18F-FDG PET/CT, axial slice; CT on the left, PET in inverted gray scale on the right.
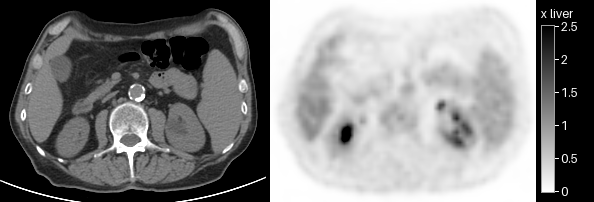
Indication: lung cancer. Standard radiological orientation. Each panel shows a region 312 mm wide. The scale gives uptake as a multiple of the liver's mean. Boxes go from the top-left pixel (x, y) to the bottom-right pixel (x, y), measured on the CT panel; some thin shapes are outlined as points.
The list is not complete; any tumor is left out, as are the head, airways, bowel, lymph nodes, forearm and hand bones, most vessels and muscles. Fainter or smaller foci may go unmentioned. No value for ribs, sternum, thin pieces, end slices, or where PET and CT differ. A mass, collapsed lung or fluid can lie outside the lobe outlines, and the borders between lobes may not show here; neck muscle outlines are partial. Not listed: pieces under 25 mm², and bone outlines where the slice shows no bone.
Abdominal level.
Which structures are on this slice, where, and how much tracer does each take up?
The gallbladder is at (49, 56) to (70, 80), mean uptake 0.6 times the liver's. The left kidney is at (166, 103) to (205, 151), mean uptake 1.3 times the liver's. Right kidney (56, 117) to (88, 156): mean uptake 1.6 times the liver's. Liver (28, 34) to (72, 142): mean uptake on this slice 1.0 times the whole liver's mean. The pancreas is at (90, 81) to (114, 98). Spleen (197, 49) to (239, 150): mean uptake 0.8 times the liver's. The aorta is at (129, 83) to (145, 98). Inferior vena cava at (103, 93) to (113, 100). The left deep back muscles are at (136, 153) to (190, 181), mean uptake 0.3 times the liver's. Right deep back muscles, (71, 157) to (127, 183), mean uptake 0.4 times the liver's. The left psoas is at (148, 110) to (162, 140), mean uptake 0.2 times the liver's. The right psoas is at (95, 113) to (106, 145). Vertebra, outline (125, 103) (142, 109) (147, 120) (145, 137) (162, 149) (146, 148) (135, 151) (132, 154) (132, 176) (126, 151) (117, 152) (113, 149) (95, 156) (113, 145) (110, 116) (117, 107), mean uptake 0.7 times the liver's. Right ribs: (25, 84) to (30, 93) and (21, 110) to (24, 120) and (37, 147) to (43, 155). Left ribs: (239, 80) to (247, 91) and (242, 103) to (247, 113) and (223, 144) to (232, 152).
Increased uptake in or close to the right kidney lies at (71, 125) to (81, 142); peak over 2.5 x liver, where the scale ends.